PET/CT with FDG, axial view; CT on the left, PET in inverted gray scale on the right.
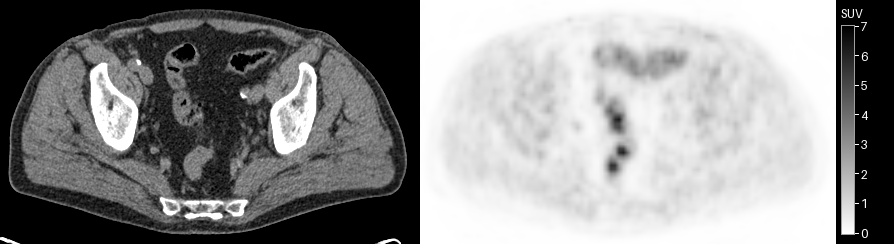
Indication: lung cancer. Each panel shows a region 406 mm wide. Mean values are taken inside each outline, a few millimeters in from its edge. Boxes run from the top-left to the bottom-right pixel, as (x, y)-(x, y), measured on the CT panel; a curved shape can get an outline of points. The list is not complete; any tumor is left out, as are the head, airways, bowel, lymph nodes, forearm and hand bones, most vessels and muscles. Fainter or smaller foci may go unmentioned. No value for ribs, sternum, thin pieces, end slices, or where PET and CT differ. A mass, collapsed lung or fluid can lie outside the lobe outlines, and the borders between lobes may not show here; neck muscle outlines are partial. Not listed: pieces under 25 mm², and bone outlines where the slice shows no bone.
Pelvis.
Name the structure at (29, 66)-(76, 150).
Right gluteus medius, SUVmean about 0.8.
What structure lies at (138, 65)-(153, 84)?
Right external iliac vein.
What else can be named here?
Left gluteus minimus: (308, 63)-(339, 148); SUVmean about 1.1
Left gluteus medius: (321, 65)-(383, 156); SUVmean about 0.8
Sacrum: (181, 200)-(246, 219) and (160, 197)-(180, 215); SUVmean about 0.8
Right gluteus minimus: (64, 62)-(102, 144); SUVmean about 1.1
Left ilium: (271, 63)-(316, 153); SUVmean about 1.1
Right external iliac artery: (127, 59)-(140, 70)
Left gluteus maximus: outline (381, 148) (385, 149) (390, 163) (390, 173) (382, 182) (311, 191) (262, 215) (252, 216) (247, 211) (269, 186) (295, 169); SUVmean about 0.8
Left external iliac vein: (249, 83)-(263, 102)
Left external iliac artery: (240, 88)-(248, 96)
Right iliopsoas: (86, 46)-(139, 98); SUVmean about 1.2
Left iliopsoas: (264, 43)-(316, 98); SUVmean about 1.2
Right ilium: (90, 63)-(137, 150); SUVmean about 1.2
Right gluteus maximus: outline (30, 128) (38, 139) (55, 151) (74, 155) (142, 186) (156, 203) (159, 215) (149, 216) (114, 199) (35, 179) (26, 167) (26, 135); SUVmean about 0.9
Further areas of uptake in the abdomen or pelvis: (189, 109)-(201, 130), (197, 147)-(207, 155) and (189, 161)-(196, 171); brightest of these: peak SUV 6.3 in this picture.